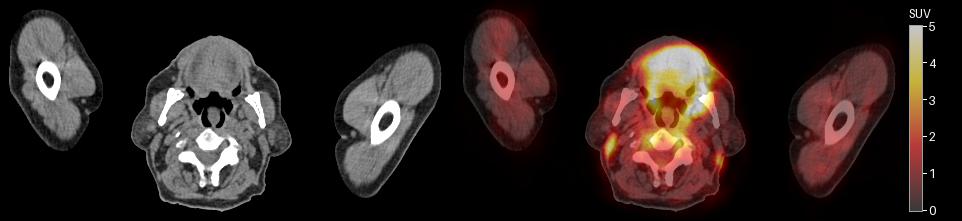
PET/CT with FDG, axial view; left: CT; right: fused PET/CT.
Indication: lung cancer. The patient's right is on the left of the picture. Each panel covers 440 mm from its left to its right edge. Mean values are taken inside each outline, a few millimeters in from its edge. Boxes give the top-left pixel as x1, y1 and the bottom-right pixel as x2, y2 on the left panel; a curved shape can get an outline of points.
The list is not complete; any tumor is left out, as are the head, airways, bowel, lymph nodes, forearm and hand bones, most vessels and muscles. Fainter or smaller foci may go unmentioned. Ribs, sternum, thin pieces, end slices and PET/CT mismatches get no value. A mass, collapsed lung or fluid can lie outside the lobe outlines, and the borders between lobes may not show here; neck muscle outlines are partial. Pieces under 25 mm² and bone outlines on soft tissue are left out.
Level of the upper cervical spine.
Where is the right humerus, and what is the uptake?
At x1=36 y1=59 x2=59 y2=99; SUVmean 1.3.
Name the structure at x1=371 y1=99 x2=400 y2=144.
Left humerus, SUVmean 0.8.
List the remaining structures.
Cervical vertebrae (parts of two levels): x1=196 y1=129 x2=223 y2=148 and outline 228,137 237,142 238,148 235,153 237,161 232,164 227,162 221,166 218,171 218,184 214,185 208,168 221,158 224,151 231,152 228,148 230,147 and x1=176 y1=140 x2=186 y2=147 and x1=184 y1=153 x2=204 y2=185 and x1=179 y1=153 x2=187 y2=161
Increased uptake at the level of the upper neck, left of the midline, next to the spine covers x1=186 y1=44 x2=263 y2=153 (peak above SUV 5, the top of the scale). There is a focus of increased uptake at the level of the upper neck, far right of the midline (peak SUV 4.5 in this picture), at x1=151 y1=136 x2=162 y2=156. Focal uptake at the level of the upper neck, far left of the midline, at x1=262 y1=155 x2=267 y2=166: peak SUV 3.2 in this picture.